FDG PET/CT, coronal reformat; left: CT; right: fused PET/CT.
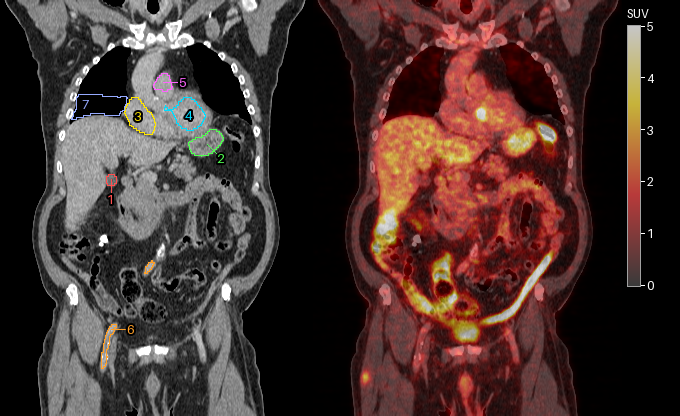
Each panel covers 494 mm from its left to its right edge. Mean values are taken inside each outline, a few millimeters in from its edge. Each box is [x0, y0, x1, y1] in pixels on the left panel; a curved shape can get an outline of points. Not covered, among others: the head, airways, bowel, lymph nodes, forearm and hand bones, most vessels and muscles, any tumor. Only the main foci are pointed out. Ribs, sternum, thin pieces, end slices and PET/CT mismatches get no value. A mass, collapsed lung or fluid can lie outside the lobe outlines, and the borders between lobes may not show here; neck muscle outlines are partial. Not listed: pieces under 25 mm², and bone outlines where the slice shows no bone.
The plane lies in the middle of the trunk.
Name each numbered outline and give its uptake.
1: gallbladder, SUVmean 1.4, below the liver
2: stomach, SUVmean 3.6, above the liver
3: right atrium, SUVmean 1.7, below the liver
4: left ventricle, SUVmean 2.1, below the liver
5: pulmonary artery, SUVmean 1.8, below the liver
6: right iliac or femoral artery
7: right middle lobe, SUVmean 0.5, well below the liver
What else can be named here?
Urinary bladder: [149, 335, 152, 338]
Liver: [62, 116, 177, 229]; SUVmean 2.6 outside the focus
Left lower lobe: [247, 118, 250, 123]
Left upper lobe: [187, 43, 248, 119]; SUVmean 0.5, well below the liver
Right upper lobe: [79, 47, 128, 96]; SUVmean 0.5, well below the liver
Pancreas: [129, 176, 157, 218] and [173, 156, 194, 181]; SUVmean 1.8, below the liver
Left thyroid lobe: [153, 0, 168, 23]
Right thyroid lobe: [139, 9, 152, 21]
Myocardium: [162, 90, 212, 136]; SUVmean 1.8, below the liver
Right ventricle: [153, 112, 175, 138]; SUVmean 1.7, below the liver
Right ventricular outflow tract at its junction with the pulmonary artery: [155, 88, 172, 100]
Aorta: [131, 52, 161, 108] and [158, 247, 163, 256]; SUVmean 1.6, below the liver
Left external iliac or femoral artery: [194, 328, 205, 359]
Right external iliac or femoral vein: [108, 337, 114, 364]
Portal and splenic vein: [141, 171, 157, 181] and [167, 163, 175, 171] and [123, 152, 128, 156]; SUVmean 1.5, below the liver
Left iliopsoas: [208, 296, 222, 348]; SUVmean 0.7
Right iliopsoas: [76, 304, 102, 363]; SUVmean 0.7
Left ilium: [222, 283, 229, 299]
Left pubic bone near the pubic tubercle: [155, 345, 167, 353]
Right ilium: [67, 283, 77, 304]; SUVmean 1.2
Right pubic bone near the pubic tubercle: [136, 347, 149, 355]
Left clavicle: [166, 21, 180, 42]; SUVmean 1.8
Right clavicle: [129, 24, 144, 40]; SUVmean 1.7
Left humerus: [242, 0, 255, 10]
Sternum: [140, 34, 164, 48]
Right ribs: [123, 37, 132, 46] and [108, 45, 114, 50] and [93, 58, 99, 63] and [84, 67, 88, 74] and [76, 79, 81, 85] and [70, 94, 75, 100] and [67, 109, 72, 119] and [59, 131, 64, 140] and [57, 161, 61, 171]
Left ribs: [179, 36, 191, 46] and [203, 41, 208, 48] and [218, 52, 224, 59] and [231, 64, 236, 72] and [239, 77, 243, 83] and [244, 90, 248, 98] and [247, 107, 252, 113] and [253, 127, 259, 136] and [255, 157, 259, 168]
Increased uptake in or close to the urinary bladder lies at [145, 328, 163, 338]; peak above SUV 5, the top of the scale.
There is a focus of increased uptake in the lower chest or upper abdomen, left of the midline (peak above SUV 5, the top of the scale), at [226, 124, 241, 141]. Focal uptake at the edge of the liver, at [62, 210, 83, 241]: peak above SUV 5, the top of the scale.
There is increased uptake outside the named organs at [121, 255, 135, 280] and [59, 242, 66, 252] (highest among them: peak above SUV 5, the top of the scale). Uptake is also increased at [172, 255, 237, 321], [105, 296, 120, 310] and [129, 294, 143, 308] (highest among them: peak above SUV 5, the top of the scale).